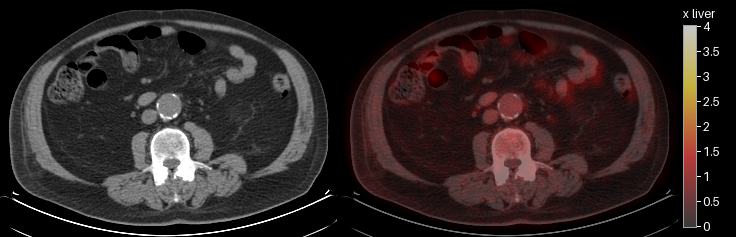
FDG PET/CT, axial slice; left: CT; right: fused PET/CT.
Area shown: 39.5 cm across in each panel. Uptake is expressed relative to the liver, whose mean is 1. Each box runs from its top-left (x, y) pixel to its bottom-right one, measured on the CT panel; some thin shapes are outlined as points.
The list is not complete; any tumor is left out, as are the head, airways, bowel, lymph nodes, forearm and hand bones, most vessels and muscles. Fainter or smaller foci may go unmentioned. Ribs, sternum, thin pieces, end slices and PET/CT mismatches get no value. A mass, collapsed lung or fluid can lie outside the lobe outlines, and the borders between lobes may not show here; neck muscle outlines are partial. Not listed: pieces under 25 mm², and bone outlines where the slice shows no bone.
Abdomen.
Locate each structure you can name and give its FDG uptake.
| Structure | Location | Uptake |
|---|---|---|
| aorta | (157, 93) to (181, 120) | mean uptake 0.8 times the liver's |
| inferior vena cava | (141, 109) to (156, 124) | - |
| left deep back muscles | (181, 168) to (236, 206) | mean uptake 0.3 times the liver's |
| right deep back muscles | (112, 179) to (170, 208) | mean uptake 0.3 times the liver's |
| left psoas | (188, 125) to (211, 159) | mean uptake 0.4 times the liver's |
| right psoas | (132, 133) to (146, 167) | mean uptake 0.4 times the liver's |
| vertebrae (parts of two levels) | (143, 129) to (209, 184) and (177, 170) to (186, 178) and (160, 172) to (166, 180) | mean uptake 0.8 times the liver's |